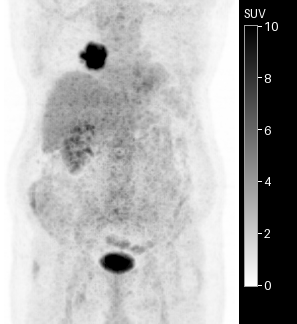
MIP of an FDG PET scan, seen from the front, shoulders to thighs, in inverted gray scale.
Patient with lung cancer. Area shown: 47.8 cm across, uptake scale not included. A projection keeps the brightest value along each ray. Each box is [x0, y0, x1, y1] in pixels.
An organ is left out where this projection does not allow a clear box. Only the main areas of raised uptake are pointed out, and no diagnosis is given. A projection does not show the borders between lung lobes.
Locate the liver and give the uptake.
At [38, 71, 153, 161]; projected value about SUV 3.7.
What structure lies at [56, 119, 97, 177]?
Right kidney, peak SUV 7.8 in this picture.
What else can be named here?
Urinary bladder: [98, 251, 135, 276]; peak over SUV 10, where the scale ends
An area of increased uptake lies in the chest, right of the midline, covering [78, 41, 109, 72]; peak over SUV 10, where the scale ends. A focus of increased uptake lies over the spine, at [111, 208, 119, 215]; peak SUV 6.2 in this picture. A focus of increased uptake lies over the spine, at [112, 142, 124, 148]; peak SUV 5.2 in this picture.
Further areas of uptake project over the abdomen or pelvis at [114, 241, 129, 248]; peak SUV 4.9 in this picture.